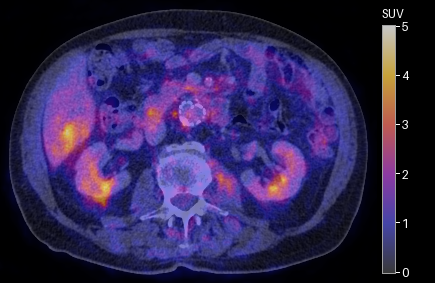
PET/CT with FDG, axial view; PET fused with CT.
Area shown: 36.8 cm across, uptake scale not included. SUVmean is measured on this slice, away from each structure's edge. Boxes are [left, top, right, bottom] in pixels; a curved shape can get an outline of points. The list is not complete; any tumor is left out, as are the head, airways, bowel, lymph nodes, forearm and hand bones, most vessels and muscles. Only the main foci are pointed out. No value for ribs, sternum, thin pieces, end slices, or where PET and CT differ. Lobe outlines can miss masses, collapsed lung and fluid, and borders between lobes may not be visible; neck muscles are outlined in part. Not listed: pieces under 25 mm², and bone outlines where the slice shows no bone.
Abdominal level.
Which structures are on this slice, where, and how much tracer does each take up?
[{"structure": "left kidney", "location": "[241, 140, 304, 201]", "uptake": "SUVmean about 2.1, similar to the liver"}, {"structure": "right kidney", "location": "[75, 142, 129, 196]", "uptake": "SUVmean about 2.4, above the liver"}, {"structure": "liver", "location": "[42, 56, 94, 165]", "uptake": "SUVmean about 2.0"}, {"structure": "pancreas", "location": "[145, 80, 189, 110]", "uptake": "SUVmean about 1.7, similar to the liver"}, {"structure": "aorta", "location": "[179, 100, 206, 127]", "uptake": "SUVmean about 1.7, similar to the liver"}, {"structure": "inferior vena cava", "location": "[145, 119, 166, 144]", "uptake": "SUVmean about 1.6, below the liver"}, {"structure": "left deep back muscles", "location": "[193, 216, 269, 255]", "uptake": "SUVmean about 0.8"}, {"structure": "right deep back muscles", "location": "[101, 222, 181, 256]", "uptake": "SUVmean about 0.8"}, {"structure": "left psoas", "location": "[215, 166, 240, 205]", "uptake": "SUVmean about 2.0"}, {"structure": "right psoas", "location": "[133, 169, 154, 208]", "uptake": "SUVmean about 0.8"}, {"structure": "vertebra", "location": "outline 172,156 201,160 209,169 211,181 197,195 176,193 169,197 169,202 181,211 187,211 203,200 226,213 219,213 214,208 207,208 201,215 193,213 187,219 186,236 184,220 175,213 166,219 160,216 141,218 164,204 165,196 156,177 161,160", "uptake": "SUVmean about 1.1"}]
Increased uptake in or close to the right kidney lies at [103, 185, 108, 190]; peak SUV 4.3 in this picture.